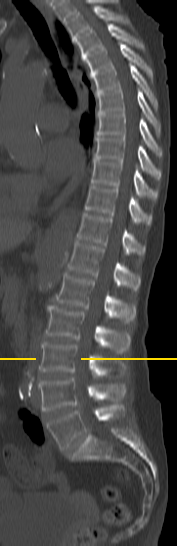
The yellow line on this side view shows where the following axial slice lies.
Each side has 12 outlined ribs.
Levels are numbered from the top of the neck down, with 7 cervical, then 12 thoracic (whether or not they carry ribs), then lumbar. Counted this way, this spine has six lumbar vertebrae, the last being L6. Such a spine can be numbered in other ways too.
The line crosses the L4 vertebral body.
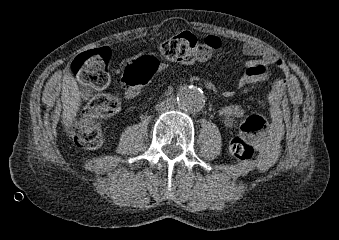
Axial CT, soft-tissue window.
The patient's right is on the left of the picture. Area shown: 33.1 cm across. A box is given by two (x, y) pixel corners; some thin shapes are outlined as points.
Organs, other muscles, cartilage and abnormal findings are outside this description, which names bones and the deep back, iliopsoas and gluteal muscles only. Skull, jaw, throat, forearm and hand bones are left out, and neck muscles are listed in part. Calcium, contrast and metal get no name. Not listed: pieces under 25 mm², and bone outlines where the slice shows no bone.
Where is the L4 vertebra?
Outline (170, 111) (182, 112) (191, 119) (192, 150) (209, 168) (197, 162) (187, 167) (183, 159) (175, 161) (169, 187) (169, 163) (162, 156) (152, 164) (146, 158) (129, 160) (149, 150) (155, 123) (161, 114).
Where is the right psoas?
At (118, 120)-(148, 153).
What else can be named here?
Right deep back muscles: (98, 165)-(165, 207)
Left psoas: (198, 122)-(220, 159)
Left deep back muscles: (175, 169)-(237, 210)